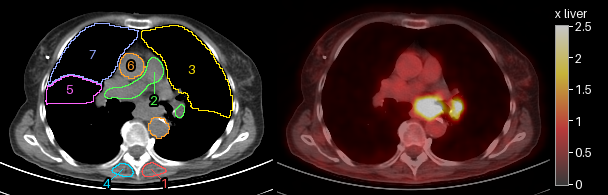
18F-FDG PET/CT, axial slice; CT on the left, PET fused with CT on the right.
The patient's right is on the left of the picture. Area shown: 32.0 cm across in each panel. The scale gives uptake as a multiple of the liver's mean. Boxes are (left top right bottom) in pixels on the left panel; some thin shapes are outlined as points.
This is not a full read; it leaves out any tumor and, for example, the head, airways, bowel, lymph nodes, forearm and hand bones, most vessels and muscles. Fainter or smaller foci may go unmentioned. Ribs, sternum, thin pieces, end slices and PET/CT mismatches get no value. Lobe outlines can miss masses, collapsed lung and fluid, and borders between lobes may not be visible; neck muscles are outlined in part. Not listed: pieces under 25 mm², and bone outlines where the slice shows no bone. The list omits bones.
Thoracic level.
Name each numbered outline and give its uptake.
1: left deep back muscles, mean uptake 0.4 times the liver's
2: pulmonary artery, mean uptake 0.7 times the liver's away from the focus
3: left upper lobe, mean uptake 0.2 times the liver's
4: right deep back muscles, mean uptake 0.4 times the liver's
5: right middle lobe, mean uptake 0.2 times the liver's
6: aorta, mean uptake 0.8 times the liver's
7: right upper lobe, mean uptake 0.2 times the liver's
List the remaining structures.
Left lower lobe: (155 108 228 160); mean uptake 0.2 times the liver's
Right lower lobe: (46 102 133 162); mean uptake 0.2 times the liver's
There is a focus of increased uptake in the chest, left of the midline, next to the aorta and the pulmonary artery (peak above 2.5 times the liver's mean, the top of the scale), at (137 96 171 117). A focus of increased uptake lies at the edge of the pulmonary artery, at (174 98 185 115); peak above 2.5 times the liver's mean, the top of the scale.